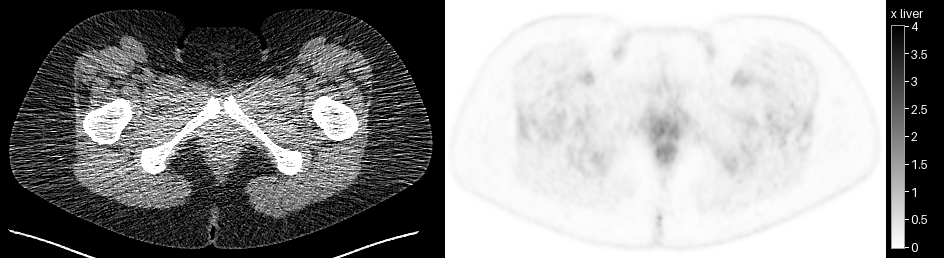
18F-FDG PET/CT, transverse slice; CT on the left, PET in inverted gray scale on the right.
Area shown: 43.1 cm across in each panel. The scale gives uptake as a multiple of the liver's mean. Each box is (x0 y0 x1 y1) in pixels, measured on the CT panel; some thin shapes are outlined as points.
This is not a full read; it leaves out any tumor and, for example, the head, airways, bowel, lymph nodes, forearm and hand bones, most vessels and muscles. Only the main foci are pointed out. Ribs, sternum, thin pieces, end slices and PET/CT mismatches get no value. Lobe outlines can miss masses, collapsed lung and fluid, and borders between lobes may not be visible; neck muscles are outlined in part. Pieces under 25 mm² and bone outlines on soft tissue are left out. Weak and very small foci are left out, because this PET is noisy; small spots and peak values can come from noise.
Pelvic level.
Anatomy and uptake:
Left gluteus maximus: (250 145 360 215); mean uptake 0.2 times the liver's
Right gluteus maximus: (78 146 189 205); mean uptake 0.2 times the liver's
Left iliopsoas: (306 85 320 99)
Right iliopsoas: (123 83 135 96)
Left ischium and pubic bone: outline 227,94 235,98 243,112 276,145 300,153 302,163 295,174 283,173 275,157 224,111; mean uptake 0.6 times the liver's
Right ischium and pubic bone: outline 212,96 219,100 219,111 172,147 159,172 147,172 141,163 142,151 170,141; mean uptake 0.7 times the liver's
Left femur: (311 96 358 140); mean uptake 0.5 times the liver's
Right femur: (83 99 132 144); mean uptake 0.5 times the liver's